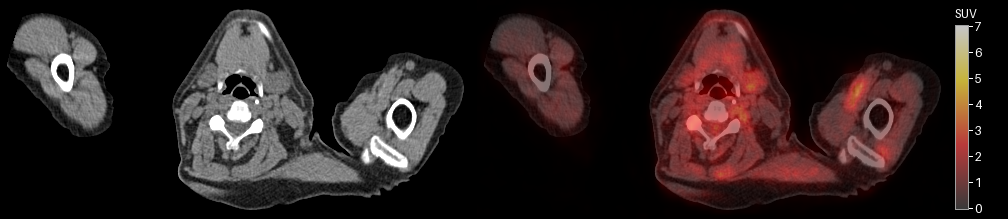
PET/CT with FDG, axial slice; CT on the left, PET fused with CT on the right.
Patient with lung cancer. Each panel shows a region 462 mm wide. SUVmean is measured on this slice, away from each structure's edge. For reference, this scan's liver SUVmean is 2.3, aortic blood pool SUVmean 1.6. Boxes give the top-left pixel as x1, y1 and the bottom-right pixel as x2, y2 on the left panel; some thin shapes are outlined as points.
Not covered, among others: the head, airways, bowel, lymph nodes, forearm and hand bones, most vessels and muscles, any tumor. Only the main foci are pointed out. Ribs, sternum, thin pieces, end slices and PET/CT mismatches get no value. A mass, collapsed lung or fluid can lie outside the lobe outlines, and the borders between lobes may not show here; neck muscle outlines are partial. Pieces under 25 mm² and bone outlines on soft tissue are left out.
The slice passes through the middle of the neck.
On this slice:
- Left clavicle: x1=362 y1=150 x2=368 y2=161
- Left humerus: x1=386 y1=98 x2=415 y2=140; SUVmean about 0.5
- Right humerus: x1=51 y1=53 x2=73 y2=91; SUVmean about 0.6
- Left scapula: x1=371 y1=136 x2=406 y2=168; SUVmean about 0.8
- Cervical vertebrae (parts of two levels): x1=229 y1=102 x2=248 y2=121 and x1=211 y1=116 x2=223 y2=124 and x1=252 y1=119 x2=262 y2=125 and outline 215,122 222,123 223,128 232,137 242,136 252,125 260,126 260,132 249,133 237,142 237,148 228,148 226,145 229,141 228,136 220,128 211,127 212,123
A focus of increased uptake lies in the left arm or shoulder, at x1=376 y1=85 x2=384 y2=102; peak SUV 3.7 in this picture.